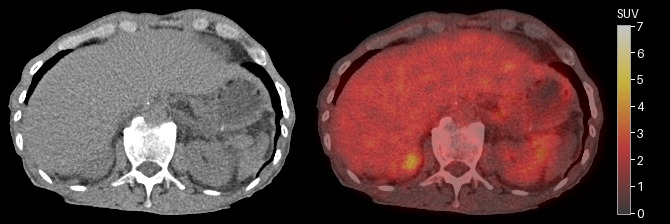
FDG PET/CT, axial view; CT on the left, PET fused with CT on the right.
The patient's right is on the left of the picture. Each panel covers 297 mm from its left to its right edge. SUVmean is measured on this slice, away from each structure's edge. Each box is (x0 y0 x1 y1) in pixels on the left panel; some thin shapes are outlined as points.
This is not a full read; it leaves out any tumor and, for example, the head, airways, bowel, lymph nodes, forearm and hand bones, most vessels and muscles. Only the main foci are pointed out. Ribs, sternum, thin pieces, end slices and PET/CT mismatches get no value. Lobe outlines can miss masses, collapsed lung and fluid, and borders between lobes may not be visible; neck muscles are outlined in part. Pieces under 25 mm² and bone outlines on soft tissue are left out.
Level of the lung bases and upper abdomen.
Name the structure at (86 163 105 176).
Right kidney.
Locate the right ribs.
At (31 61 42 73) and (20 91 25 102) and (15 111 20 119) and (17 134 22 148) and (40 171 50 180) and (71 186 83 190).
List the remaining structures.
Inferior vena cava: (123 101 137 111)
Spleen: (238 138 267 179); SUVmean 1.3, below the liver
Liver: (24 31 239 173); SUVmean 2.3
Left adrenal gland: (181 114 193 123)
Stomach: (200 72 267 131); SUVmean 1.6, below the liver
Pancreas: (194 101 207 113) and (237 138 247 147)
Right lower lobe: (32 53 62 86)
Right deep back muscles: (94 186 143 207); SUVmean 0.7
Left deep back muscles: (152 186 208 213); SUVmean 0.7
Left psoas: (175 144 182 168)
Aorta: (146 101 167 122); SUVmean 1.8, below the liver
Left lower lobe: outline 246,63 257,64 270,77 282,111 277,122 277,111 268,86 259,74 246,67
Vertebrae (parts of two levels): (132 117 142 122) and outline 163,124 176,126 173,154 165,168 183,188 174,180 163,177 151,186 148,205 146,186 136,177 131,182 112,183 134,169 149,178 163,170 163,166 154,160 132,164 124,148 124,131 131,129 141,138 150,138 155,132 168,131; SUVmean 1.7
Left kidney: (189 141 230 182); SUVmean 2.1, similar to the liver
Left ribs: (257 58 264 63) and (275 83 284 95) and (282 106 288 116) and (281 126 287 136) and (274 149 280 162) and (248 178 259 188) and (206 191 220 194)
Right psoas: (115 146 125 168)
On PET there is increased uptake at (100 157 106 166), in or next to the right kidney (peak SUV 4.3 in this picture).